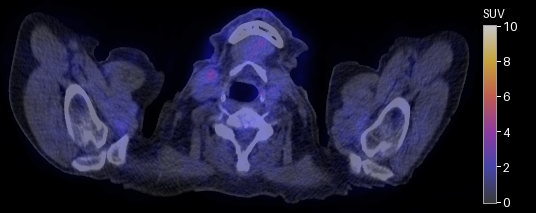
PET/CT with FDG, transverse slice; PET fused with CT.
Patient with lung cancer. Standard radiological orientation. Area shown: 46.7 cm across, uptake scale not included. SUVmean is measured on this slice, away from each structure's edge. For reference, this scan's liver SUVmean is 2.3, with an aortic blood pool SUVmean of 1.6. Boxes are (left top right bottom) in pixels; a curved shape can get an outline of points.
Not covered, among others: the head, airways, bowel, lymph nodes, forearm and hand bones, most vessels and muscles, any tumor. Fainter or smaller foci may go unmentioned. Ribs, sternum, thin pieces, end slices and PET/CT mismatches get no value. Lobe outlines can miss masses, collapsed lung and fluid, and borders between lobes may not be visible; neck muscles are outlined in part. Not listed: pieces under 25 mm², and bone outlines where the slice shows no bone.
Level of the lower cervical spine.
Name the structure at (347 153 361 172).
Left clavicle.
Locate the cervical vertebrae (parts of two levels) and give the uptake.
Outline 221,108 229,114 243,108 260,116 266,113 262,119 264,122 276,122 271,125 271,135 255,142 246,154 246,170 237,169 237,148 230,138 223,136 233,137 241,148 245,148 254,141 260,128 227,124 229,116 226,113 219,119 212,118 220,115 and (215 123 233 136); mean SUV 1.7.
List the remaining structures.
Right humerus: (65 85 108 151); mean SUV 0.8
Right scapula: (73 148 106 171); mean SUV 0.9
Left paraspinal muscles (part): (252 143 276 169); mean SUV 1.1
Left scapula: (362 157 392 180); mean SUV 0.5
Left humerus: (360 98 408 160); mean SUV 0.8
Right paraspinal muscles (part): (204 140 231 167); mean SUV 0.9
Right clavicle: (107 135 129 164); mean SUV 0.9